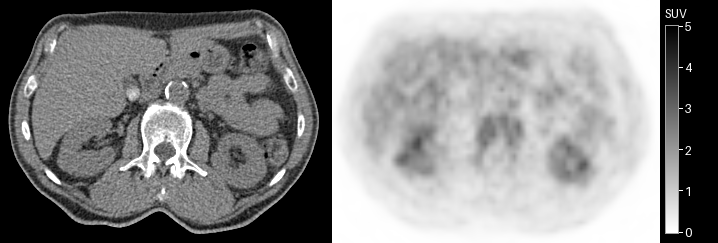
FDG PET/CT, axial slice; left: CT; right: PET, darker meaning more uptake.
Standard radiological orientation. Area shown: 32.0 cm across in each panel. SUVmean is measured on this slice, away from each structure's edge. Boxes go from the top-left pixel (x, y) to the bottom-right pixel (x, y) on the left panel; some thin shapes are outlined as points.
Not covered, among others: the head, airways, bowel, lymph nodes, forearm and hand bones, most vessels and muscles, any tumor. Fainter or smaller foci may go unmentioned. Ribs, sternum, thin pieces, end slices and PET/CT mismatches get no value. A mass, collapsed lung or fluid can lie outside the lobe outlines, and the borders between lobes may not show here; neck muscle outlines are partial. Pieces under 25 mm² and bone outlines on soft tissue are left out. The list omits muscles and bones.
Abdominal level.
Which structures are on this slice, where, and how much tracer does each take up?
Structures:
- Gallbladder: (124, 78) to (132, 85)
- Left kidney: (211, 134) to (266, 187); mean SUV 2.1
- Right kidney: (57, 118) to (115, 176); mean SUV 2.1
- Liver: (31, 28) to (209, 158); mean SUV 1.6
- Pancreas: (174, 63) to (193, 73)
- Stomach with its contents: (185, 44) to (229, 73); mean SUV 1.3
- Aorta: (165, 80) to (189, 102); mean SUV 1.4
- IVC: (142, 86) to (160, 99)